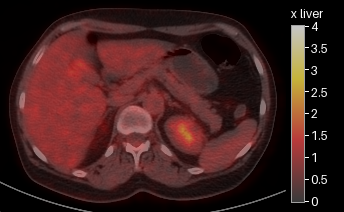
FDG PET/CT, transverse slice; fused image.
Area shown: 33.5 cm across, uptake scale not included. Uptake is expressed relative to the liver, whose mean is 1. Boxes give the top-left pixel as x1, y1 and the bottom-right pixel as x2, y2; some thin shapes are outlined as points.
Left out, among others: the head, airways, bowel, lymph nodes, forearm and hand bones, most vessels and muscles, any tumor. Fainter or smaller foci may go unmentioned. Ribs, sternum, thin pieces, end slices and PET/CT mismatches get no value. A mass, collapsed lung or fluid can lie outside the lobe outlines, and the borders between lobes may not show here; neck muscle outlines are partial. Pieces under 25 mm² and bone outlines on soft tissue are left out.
The slice passes through the abdomen.
Left adrenal gland: x1=169 y1=99 x2=180 y2=107. Right adrenal gland at x1=101 y1=108 x2=115 y2=121. Gallbladder at x1=70 y1=62 x2=97 y2=82. The left kidney is at x1=165 y1=116 x2=201 y2=154, mean uptake 1.4 times the liver's. Liver x1=25 y1=31 x2=106 y2=167 and x1=97 y1=39 x2=174 y2=75: mean uptake on this slice 1.0 times the whole liver's mean. Pancreas outline 152,64 160,64 177,82 206,100 221,118 219,129 211,131 210,126 187,103 171,93 165,82 156,76 134,77 146,71: mean uptake 0.6 times the liver's. Spleen x1=198 y1=119 x2=256 y2=171: mean uptake 0.7 times the liver's. Stomach x1=161 y1=46 x2=217 y2=94: mean uptake 0.3 times the liver's. The aorta is at x1=142 y1=94 x2=162 y2=113, mean uptake 0.8 times the liver's. Inferior vena cava at x1=107 y1=95 x2=128 y2=106. Portal and splenic vein: x1=119 y1=77 x2=143 y2=93. The left deep back muscles are at x1=142 y1=150 x2=184 y2=184, mean uptake 0.5 times the liver's. Right deep back muscles x1=90 y1=154 x2=132 y2=186: mean uptake 0.5 times the liver's. Vertebra: x1=124 y1=127 x2=148 y2=132 and x1=126 y1=145 x2=147 y2=168. The right ribs are at x1=33 y1=48 x2=43 y2=63 and x1=20 y1=92 x2=24 y2=108 and x1=33 y1=146 x2=45 y2=161 and x1=105 y1=147 x2=112 y2=155 and x1=72 y1=170 x2=85 y2=176. Left ribs: x1=254 y1=57 x2=262 y2=73 and x1=260 y1=100 x2=264 y2=114 and x1=237 y1=143 x2=250 y2=157 and x1=161 y1=145 x2=172 y2=155 and x1=188 y1=168 x2=203 y2=173.
On PET there is increased uptake at x1=181 y1=127 x2=190 y2=139, in or next to the left kidney (peak uptake 2.3 times the liver's mean).